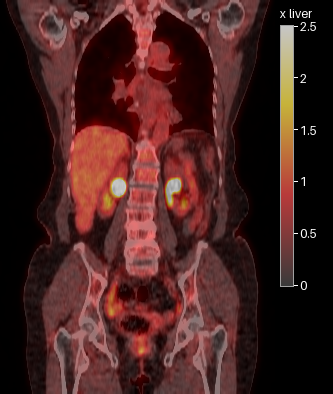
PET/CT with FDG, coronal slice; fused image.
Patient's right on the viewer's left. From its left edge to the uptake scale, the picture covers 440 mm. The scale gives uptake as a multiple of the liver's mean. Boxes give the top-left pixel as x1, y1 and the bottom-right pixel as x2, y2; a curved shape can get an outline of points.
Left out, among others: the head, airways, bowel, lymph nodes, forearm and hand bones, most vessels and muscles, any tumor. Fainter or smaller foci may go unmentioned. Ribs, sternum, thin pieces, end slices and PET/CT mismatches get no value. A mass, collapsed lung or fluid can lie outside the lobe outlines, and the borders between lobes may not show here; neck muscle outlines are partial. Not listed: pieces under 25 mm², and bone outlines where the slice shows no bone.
The plane lies in the middle of the trunk.
[{"structure": "right adrenal gland", "location": "x1=120 y1=147 x2=129 y2=158"}, {"structure": "left kidney", "location": "x1=164 y1=159 x2=198 y2=215", "uptake": "mean uptake 0.8 times the liver's"}, {"structure": "right kidney", "location": "x1=98 y1=188 x2=115 y2=218 and x1=111 y1=163 x2=127 y2=187", "uptake": "mean uptake 1.5 times the liver's"}, {"structure": "liver", "location": "x1=70 y1=125 x2=127 y2=234", "uptake": "mean uptake on this slice 1.1 times the whole liver's mean"}, {"structure": "left lower lobe", "location": "x1=169 y1=94 x2=213 y2=133", "uptake": "mean uptake 0.2 times the liver's"}, {"structure": "right lower lobe", "location": "x1=76 y1=106 x2=138 y2=140 and x1=127 y1=100 x2=130 y2=102", "uptake": "mean uptake 0.4 times the liver's"}, {"structure": "right middle lobe", "location": "x1=76 y1=94 x2=121 y2=118", "uptake": "mean uptake 0.2 times the liver's"}, {"structure": "left upper lobe", "location": "x1=153 y1=13 x2=212 y2=102", "uptake": "mean uptake 0.2 times the liver's"}, {"structure": "right upper lobe", "location": "x1=76 y1=16 x2=135 y2=99", "uptake": "mean uptake 0.2 times the liver's"}, {"structure": "pancreas", "location": "x1=179 y1=153 x2=195 y2=171", "uptake": "mean uptake 0.6 times the liver's"}, {"structure": "stomach", "location": "x1=170 y1=138 x2=183 y2=149"}, {"structure": "left atrium", "location": "x1=145 y1=94 x2=155 y2=105"}, {"structure": "aorta", "location": "x1=152 y1=119 x2=168 y2=146 and x1=150 y1=44 x2=169 y2=58", "uptake": "mean uptake 0.7 times the liver's"}, {"structure": "pulmonary artery", "location": "x1=159 y1=63 x2=171 y2=71 and x1=117 y1=88 x2=128 y2=96"}, {"structure": "left gluteus medius", "location": "x1=199 y1=250 x2=235 y2=324", "uptake": "mean uptake 0.3 times the liver's"}, {"structure": "right gluteus medius", "location": "x1=45 y1=250 x2=82 y2=334", "uptake": "mean uptake 0.3 times the liver's"}, {"structure": "left gluteus minimus", "location": "outline 198,285 201,285 201,290 207,303 207,309 213,319 212,324 209,324 204,318 197,293"}, {"structure": "right gluteus minimus", "location": "outline 84,281 86,285 85,296 77,321 71,327 64,327 70,321 78,305"}, {"structure": "left psoas", "location": "x1=158 y1=188 x2=174 y2=252", "uptake": "mean uptake 0.3 times the liver's"}, {"structure": "left iliacus", "location": "x1=180 y1=253 x2=192 y2=268"}, {"structure": "right psoas", "location": "x1=105 y1=188 x2=125 y2=255", "uptake": "mean uptake 0.3 times the liver's"}, {"structure": "right iliacus", "location": "x1=88 y1=253 x2=102 y2=271"}, {"structure": "left ilium, acetabulum and ischium", "location": "outline 200,241 204,241 207,244 206,249 201,253 195,278 202,324 194,328 191,340 188,340 184,346 181,346 174,353 171,365 166,368 164,365 164,353 173,352 177,328 184,309 180,278 184,272 189,271 195,262", "uptake": "mean uptake 0.4 times the liver's"}, {"structure": "right ilium, acetabulum and ischium", "location": "outline 75,244 83,244 88,265 98,275 102,275 105,281 98,300 98,312 105,331 105,346 109,353 113,353 116,356 117,365 115,368 111,365 111,360 107,353 89,340 88,328 85,324 80,324 79,321 89,287 89,275 80,253 77,249 74,249", "uptake": "mean uptake 0.5 times the liver's"}, {"structure": "sacrum", "location": "x1=126 y1=263 x2=157 y2=274", "uptake": "mean uptake 0.6 times the liver's"}, {"structure": "left clavicle", "location": "x1=188 y1=9 x2=199 y2=18"}, {"structure": "right clavicle", "location": "x1=75 y1=13 x2=87 y2=21"}, {"structure": "left femur", "location": "x1=191 y1=322 x2=226 y2=393", "uptake": "mean uptake 0.2 times the liver's"}, {"structure": "right femur", "location": "x1=54 y1=322 x2=91 y2=393", "uptake": "mean uptake 0.2 times the liver's"}, {"structure": "left humerus", "location": "x1=219 y1=0 x2=243 y2=30", "uptake": "mean uptake 0.1 times the liver's"}, {"structure": "right humerus", "location": "x1=40 y1=9 x2=62 y2=40", "uptake": "mean uptake 0.2 times the liver's"}, {"structure": "left scapula", "location": "x1=217 y1=19 x2=233 y2=40 and x1=202 y1=13 x2=209 y2=21"}, {"structure": "right scapula", "location": "x1=50 y1=25 x2=66 y2=49 and x1=70 y1=19 x2=78 y2=27", "uptake": "mean uptake 0.3 times the liver's"}, {"structure": "vertebrae (parts of 13 levels)", "location": "x1=121 y1=0 x2=131 y2=2 and x1=147 y1=0 x2=159 y2=12 and x1=126 y1=6 x2=138 y2=15 and x1=144 y1=13 x2=147 y2=18 and x1=133 y1=16 x2=152 y2=27 and x1=137 y1=28 x2=152 y2=40 and x1=138 y1=41 x2=149 y2=52 and x1=139 y1=53 x2=146 y2=58 and x1=137 y1=138 x2=154 y2=149 and x1=134 y1=150 x2=158 y2=165 and x1=130 y1=166 x2=159 y2=183 and x1=128 y1=184 x2=157 y2=205 and x1=126 y1=206 x2=154 y2=227 and x1=126 y1=228 x2=154 y2=246 and x1=124 y1=244 x2=159 y2=265", "uptake": "mean uptake 0.7 times the liver's"}, {"structure": "right ribs", "location": "outline 117,6 124,6 124,8 122,8 121,12 118,12 117,15 114,15 113,18 110,19 108,24 105,24 104,27 100,27 100,25 102,25 105,21 105,19 107,19 108,16 110,16 111,13 114,12 114,9 116,9 and x1=128 y1=16 x2=131 y2=21 and x1=82 y1=44 x2=87 y2=52 and x1=75 y1=69 x2=77 y2=77 and x1=72 y1=84 x2=74 y2=93 and x1=71 y1=100 x2=73 y2=105 and x1=72 y1=113 x2=74 y2=121 and x1=72 y1=125 x2=75 y2=133 and x1=71 y1=141 x2=72 y2=152 and x1=67 y1=163 x2=69 y2=171 and x1=67 y1=188 x2=69 y2=196"}, {"structure": "left ribs", "location": "outline 161,0 163,0 165,5 169,6 170,9 175,9 175,12 179,13 179,15 181,16 182,21 180,21 179,18 176,18 175,15 171,15 170,12 166,12 165,8 161,8 and x1=154 y1=9 x2=157 y2=15 and x1=197 y1=28 x2=203 y2=40 and x1=209 y1=47 x2=212 y2=58 and x1=213 y1=66 x2=216 y2=74 and x1=213 y1=81 x2=216 y2=87 and x1=213 y1=94 x2=216 y2=102 and x1=213 y1=109 x2=215 y2=118 and x1=214 y1=125 x2=216 y2=137 and x1=218 y1=147 x2=220 y2=158 and x1=219 y1=175 x2=221 y2=183"}]
On PET there is increased uptake at x1=166 y1=178 x2=180 y2=202, in or next to the left kidney (peak above 2.5 times the liver's mean, the top of the scale). Increased uptake in or close to the right kidney lies at x1=112 y1=178 x2=125 y2=196; peak above 2.5 times the liver's mean, the top of the scale.